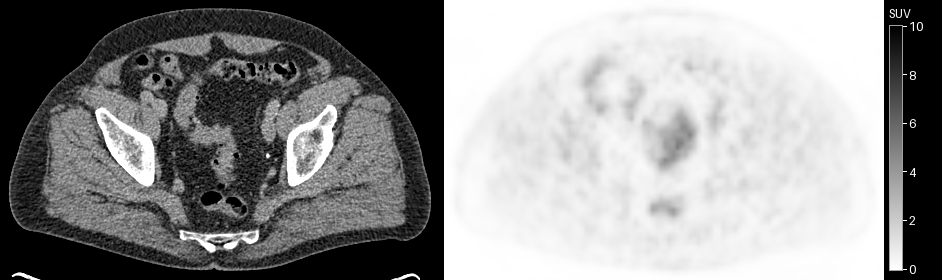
FDG PET/CT, axial view; CT on the left, PET in inverted gray scale on the right.
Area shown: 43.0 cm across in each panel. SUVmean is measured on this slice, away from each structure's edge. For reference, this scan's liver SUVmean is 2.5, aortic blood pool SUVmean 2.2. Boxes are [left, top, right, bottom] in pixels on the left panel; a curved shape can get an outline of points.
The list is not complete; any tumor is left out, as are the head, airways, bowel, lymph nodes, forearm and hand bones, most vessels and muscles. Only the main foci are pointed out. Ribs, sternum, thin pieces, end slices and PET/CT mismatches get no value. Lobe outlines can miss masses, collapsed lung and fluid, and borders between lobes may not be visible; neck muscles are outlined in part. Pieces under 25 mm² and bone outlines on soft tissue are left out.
Pelvic level.
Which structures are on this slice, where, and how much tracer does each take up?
The left external iliac artery is at [265, 97, 280, 115]. Right external iliac artery: [141, 91, 152, 102]. The left external iliac vein is at [261, 114, 275, 141], mean SUV 1.9, below the liver. Right iliac vein: [152, 99, 166, 116]. Left gluteus maximus [259, 182, 401, 253]: mean SUV 0.6. Right gluteus maximus, [47, 186, 178, 252], mean SUV 0.6. The left gluteus medius is at [312, 114, 397, 193], mean SUV 0.9. Right gluteus medius [50, 120, 107, 191]: mean SUV 0.9. Left gluteus minimus outline 350,109 360,112 357,138 343,161 328,175 316,179 332,155: mean SUV 0.9. The right gluteus minimus is at outline 76,111 89,117 101,145 126,171 129,179 108,170 82,144 73,127 72,116, mean SUV 0.9. Left iliopsoas muscle, [276, 80, 349, 131], mean SUV 1.0. Right iliopsoas muscle, [87, 89, 155, 133], mean SUV 1.0. Left iliac bone [287, 105, 335, 185]: mean SUV 1.0. The right iliac bone is at [96, 108, 154, 185], mean SUV 1.3. Sacrum, [179, 231, 258, 252], mean SUV 1.0.
There is also increased uptake at [219, 136, 240, 162] and [236, 124, 247, 138] (highest among them: SUV up to 5.1 here).